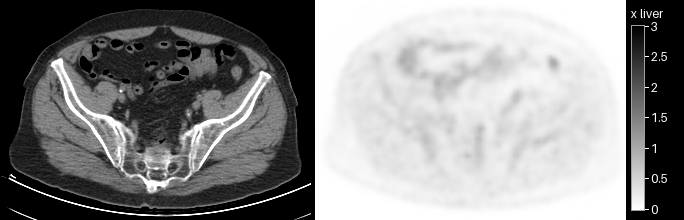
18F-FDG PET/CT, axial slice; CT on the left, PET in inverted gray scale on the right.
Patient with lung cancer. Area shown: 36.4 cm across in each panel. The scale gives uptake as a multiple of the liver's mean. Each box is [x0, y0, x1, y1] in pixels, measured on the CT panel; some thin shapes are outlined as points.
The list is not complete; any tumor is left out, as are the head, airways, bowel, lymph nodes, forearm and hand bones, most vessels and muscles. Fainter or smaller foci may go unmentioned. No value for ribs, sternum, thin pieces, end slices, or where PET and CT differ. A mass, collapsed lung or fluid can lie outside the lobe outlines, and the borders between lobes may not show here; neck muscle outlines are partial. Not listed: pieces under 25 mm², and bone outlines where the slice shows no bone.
Pelvis.
| Structure | Location | Uptake |
|---|---|---|
| right iliac artery | [119, 87, 124, 91] | - |
| left iliac vein | [192, 101, 199, 109] | - |
| right iliac vein | [118, 94, 124, 102] | - |
| right paraspinal muscles | [134, 179, 140, 184] | - |
| left gluteus maximus | [189, 153, 269, 190] | about 0.3 x liver |
| right gluteus maximus | [41, 139, 124, 188] | about 0.3 x liver |
| left gluteus medius | outline 274,94 280,97 283,107 283,122 276,139 260,147 214,158 213,153 220,146 267,115 | about 0.3 x liver |
| right gluteus medius | outline 40,84 44,84 51,102 61,116 95,139 95,147 55,138 37,128 33,116 33,96 | about 0.3 x liver |
| left gluteus minimus | outline 265,87 270,88 270,96 262,116 250,127 229,135 231,129 249,116 | about 0.3 x liver |
| right gluteus minimus | outline 50,74 54,75 65,102 86,125 86,129 70,121 54,101 48,80 | - |
| left iliopsoas muscle | [201, 78, 255, 118] | about 0.3 x liver |
| right iliopsoas muscle | [69, 72, 116, 113] | about 0.3 x liver |
| left iliac bone | outline 261,72 270,77 259,92 248,116 222,135 200,167 194,171 191,156 199,132 198,126 207,120 224,118 237,110 255,86 | about 0.4 x liver |
| right iliac bone | outline 58,59 62,61 63,69 78,99 91,111 108,116 116,122 115,128 121,139 119,163 112,163 90,126 67,104 61,82 51,66 | about 0.5 x liver |
| sacrum | [117, 123, 197, 192] | about 0.3 x liver |